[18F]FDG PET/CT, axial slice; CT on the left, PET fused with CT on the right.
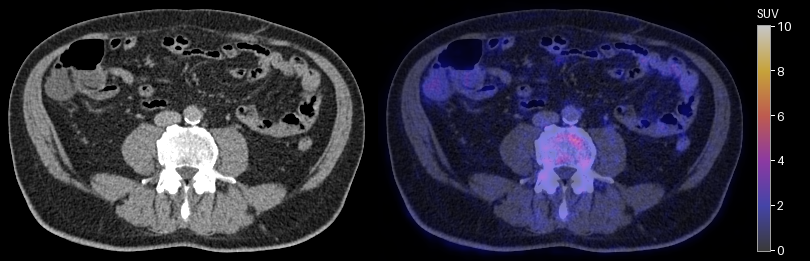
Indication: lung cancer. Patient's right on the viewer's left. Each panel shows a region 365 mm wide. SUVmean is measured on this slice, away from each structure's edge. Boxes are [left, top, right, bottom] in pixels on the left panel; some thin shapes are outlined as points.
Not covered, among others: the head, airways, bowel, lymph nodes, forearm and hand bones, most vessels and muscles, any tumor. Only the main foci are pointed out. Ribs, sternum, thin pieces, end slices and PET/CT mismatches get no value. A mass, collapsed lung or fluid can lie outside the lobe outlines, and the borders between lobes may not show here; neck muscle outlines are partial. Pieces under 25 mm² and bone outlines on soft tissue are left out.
Abdomen.
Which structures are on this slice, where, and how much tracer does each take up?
| Structure | Location | Uptake |
|---|---|---|
| aorta | [184, 105, 203, 122] | SUVmean about 1.7 |
| inferior vena cava | [154, 111, 180, 125] | SUVmean about 1.4 |
| left deep back muscles | [193, 188, 247, 233] | SUVmean about 1.0 |
| right deep back muscles | [121, 189, 180, 230] | SUVmean about 1.0 |
| left psoas | [214, 128, 246, 175] | SUVmean about 1.1 |
| right psoas | [125, 125, 160, 172] | SUVmean about 0.8 |
| vertebrae (parts of two levels) | [156, 128, 235, 192] and [142, 179, 149, 182] and [165, 180, 180, 193] and [194, 180, 206, 193] and [182, 202, 187, 216] | SUVmean about 2.7 |